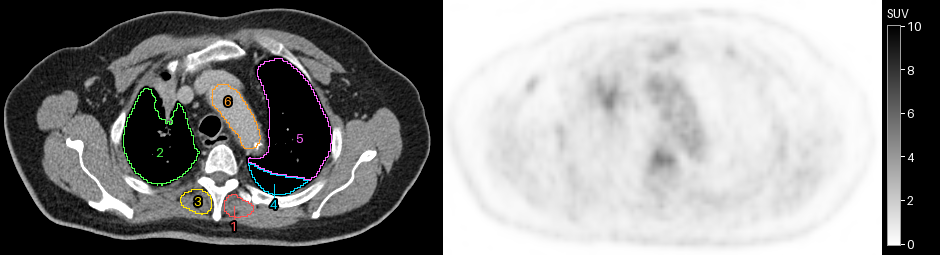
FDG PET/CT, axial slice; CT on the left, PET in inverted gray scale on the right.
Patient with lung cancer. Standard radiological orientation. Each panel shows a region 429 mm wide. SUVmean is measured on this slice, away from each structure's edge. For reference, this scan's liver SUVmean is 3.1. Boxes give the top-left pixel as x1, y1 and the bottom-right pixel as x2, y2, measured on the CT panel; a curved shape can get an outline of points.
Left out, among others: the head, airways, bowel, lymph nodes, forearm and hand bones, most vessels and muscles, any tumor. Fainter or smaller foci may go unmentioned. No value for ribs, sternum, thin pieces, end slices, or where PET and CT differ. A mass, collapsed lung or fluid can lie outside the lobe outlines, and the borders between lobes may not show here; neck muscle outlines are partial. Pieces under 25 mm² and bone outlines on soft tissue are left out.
Thoracic level.
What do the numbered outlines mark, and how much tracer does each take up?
1: left paraspinal muscles, mean SUV 1.1
2: upper lobe of the right lung, mean SUV 1.1, well below the liver
3: right paraspinal muscles, mean SUV 1.2
4: lower lobe of the left lung, mean SUV 0.8, well below the liver
5: upper lobe of the left lung, mean SUV 0.7, well below the liver
6: aorta, mean SUV 2.6, below the liver
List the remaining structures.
Left scapula: outline 368,150 374,151 375,155 367,161 362,161 355,168 351,182 332,194 321,206 318,215 314,217 313,213 323,200 350,179 355,164 360,156
Right scapula: outline 67,139 81,141 83,165 110,195 132,210 130,217 116,209 98,209 89,203 101,199 101,190 82,168 78,152 66,143; mean SUV 1.0
Sternum: x1=192 y1=40 x2=243 y2=64
Vertebrae (parts of two levels): x1=206 y1=144 x2=236 y2=174 and outline 200,178 208,178 217,188 222,188 226,183 237,183 233,190 223,195 219,219 212,216 215,210 214,198 208,189 198,182 and x1=240 y1=192 x2=250 y2=200; mean SUV 3.8
Right ribs: x1=112 y1=112 x2=123 y2=142 and x1=126 y1=177 x2=150 y2=193
Left ribs: x1=277 y1=52 x2=310 y2=80 and x1=332 y1=129 x2=340 y2=159 and outline 318,183 322,185 308,199 288,207 256,202 249,188 274,197 290,197
Focal uptake in the chest, right of the midline, at x1=162 y1=93 x2=170 y2=106: SUV up to 4.8 here.